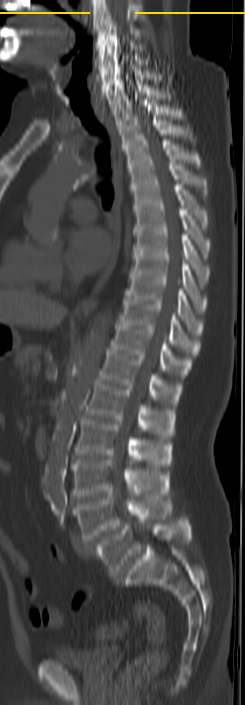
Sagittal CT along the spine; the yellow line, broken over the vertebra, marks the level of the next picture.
Level: C2.
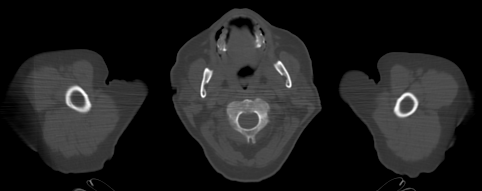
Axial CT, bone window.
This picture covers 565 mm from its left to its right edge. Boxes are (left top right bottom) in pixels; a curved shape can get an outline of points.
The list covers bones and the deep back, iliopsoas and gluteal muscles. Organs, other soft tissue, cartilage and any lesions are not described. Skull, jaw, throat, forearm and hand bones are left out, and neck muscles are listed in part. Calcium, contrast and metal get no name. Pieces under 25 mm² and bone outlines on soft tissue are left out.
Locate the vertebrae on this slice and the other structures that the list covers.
The C2 vertebra is at (226 99 268 142). Left humerus at (393 92 418 118). Right humerus at (65 85 91 113).